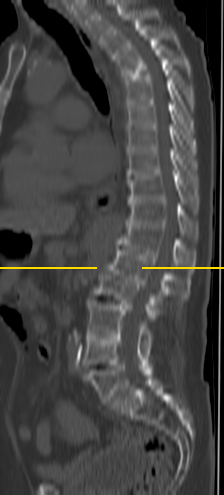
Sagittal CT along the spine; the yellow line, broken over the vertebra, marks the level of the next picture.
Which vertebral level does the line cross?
Level: L1.
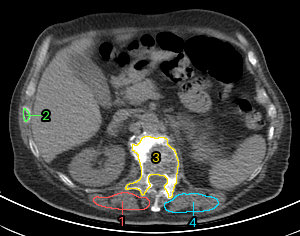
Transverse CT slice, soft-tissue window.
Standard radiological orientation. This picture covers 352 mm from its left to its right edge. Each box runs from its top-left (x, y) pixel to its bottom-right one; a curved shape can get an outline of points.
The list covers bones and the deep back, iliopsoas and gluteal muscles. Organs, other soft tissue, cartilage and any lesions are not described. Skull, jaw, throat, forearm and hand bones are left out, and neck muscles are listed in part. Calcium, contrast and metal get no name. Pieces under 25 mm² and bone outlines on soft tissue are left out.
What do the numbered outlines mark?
1: right paraspinal muscles
2: right rib 9
3: L1
4: left paraspinal muscles
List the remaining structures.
Part of T12: (152, 200) to (159, 210) and (160, 191) to (167, 195)
Left rib 10: (269, 128) to (273, 137)
Right rib 10: (30, 141) to (37, 155)
Right rib 11: (58, 173) to (71, 185)
Right psoas muscle: (130, 168) to (135, 176)